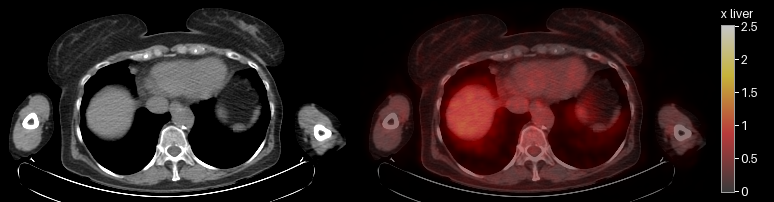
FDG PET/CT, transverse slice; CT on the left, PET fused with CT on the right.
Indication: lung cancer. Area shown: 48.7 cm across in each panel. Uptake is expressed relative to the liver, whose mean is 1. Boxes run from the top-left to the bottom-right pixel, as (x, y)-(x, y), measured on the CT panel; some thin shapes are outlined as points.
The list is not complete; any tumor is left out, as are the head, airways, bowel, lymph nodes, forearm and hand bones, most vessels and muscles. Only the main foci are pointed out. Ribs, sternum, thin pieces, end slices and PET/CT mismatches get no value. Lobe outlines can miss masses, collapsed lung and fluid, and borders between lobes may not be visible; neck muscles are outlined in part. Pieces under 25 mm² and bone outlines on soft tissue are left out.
Level of the lung bases and upper abdomen.
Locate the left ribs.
At (228, 52)-(240, 59) and (249, 62)-(257, 69) and (264, 81)-(268, 90) and (270, 103)-(273, 115) and (248, 142)-(264, 161) and (187, 146)-(213, 168).
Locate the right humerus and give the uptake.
At (23, 113)-(38, 128); mean uptake 0.2 times the liver's.
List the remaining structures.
Right middle lobe: (84, 62)-(133, 96); mean uptake 0.4 times the liver's
Stomach: (218, 110)-(222, 115)
Right deep back muscles: (137, 165)-(170, 182); mean uptake 0.3 times the liver's
Inferior vena cava: (147, 96)-(167, 113); mean uptake 0.6 times the liver's
Left ventricle: (204, 63)-(220, 83)
Liver: (86, 89)-(133, 136); mean uptake on this slice 0.9 times the whole liver's mean
Left humerus: (314, 125)-(330, 140); mean uptake 0.2 times the liver's
Left lower lobe: (188, 69)-(269, 167); mean uptake 0.3 times the liver's
Aorta: (172, 107)-(194, 127); mean uptake 0.6 times the liver's
Right ventricle: (151, 59)-(204, 93); mean uptake 0.5 times the liver's
Left deep back muscles: (179, 165)-(216, 180); mean uptake 0.3 times the liver's
Spleen: (233, 125)-(243, 130) and (253, 111)-(257, 118)
Vertebrae (parts of two levels): (157, 126)-(193, 164) and (173, 165)-(178, 180); mean uptake 0.6 times the liver's
Myocardium: (184, 57)-(226, 97)
Right lower lobe: (81, 96)-(170, 173); mean uptake 0.4 times the liver's
Right ribs: (96, 62)-(107, 69) and (82, 76)-(88, 85) and (77, 98)-(80, 109) and (77, 128)-(82, 142) and (145, 148)-(160, 168) and (98, 165)-(122, 177)